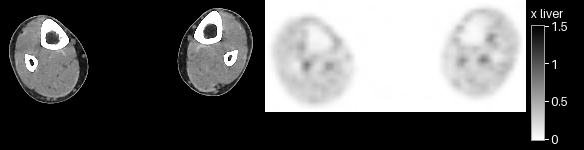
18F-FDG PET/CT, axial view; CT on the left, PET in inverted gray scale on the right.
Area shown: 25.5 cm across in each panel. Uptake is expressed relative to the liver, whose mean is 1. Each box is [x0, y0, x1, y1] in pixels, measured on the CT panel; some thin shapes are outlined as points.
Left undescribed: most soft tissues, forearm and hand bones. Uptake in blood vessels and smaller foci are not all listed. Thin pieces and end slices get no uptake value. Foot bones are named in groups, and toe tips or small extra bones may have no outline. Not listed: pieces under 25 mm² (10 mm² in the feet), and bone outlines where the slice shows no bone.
The slice passes through the lower legs.
Left fibula: [224, 49, 237, 65]. Right fibula: [24, 54, 37, 71]. The left tibia is at [195, 11, 223, 45], mean uptake 0.1 times the liver's. Right tibia [40, 19, 68, 50]: mean uptake 0.1 times the liver's.